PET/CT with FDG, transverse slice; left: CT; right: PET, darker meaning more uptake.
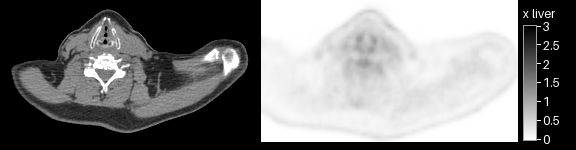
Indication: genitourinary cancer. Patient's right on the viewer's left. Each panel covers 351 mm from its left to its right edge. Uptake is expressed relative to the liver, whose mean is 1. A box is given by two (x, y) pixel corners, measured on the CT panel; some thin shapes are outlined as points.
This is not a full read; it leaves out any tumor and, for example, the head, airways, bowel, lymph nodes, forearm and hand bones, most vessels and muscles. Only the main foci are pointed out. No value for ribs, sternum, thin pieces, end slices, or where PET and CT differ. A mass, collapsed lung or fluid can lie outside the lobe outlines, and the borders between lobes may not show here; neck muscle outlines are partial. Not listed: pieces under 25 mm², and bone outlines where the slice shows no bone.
The slice passes through the lower neck.
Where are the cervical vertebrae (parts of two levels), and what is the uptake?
Outline (109, 54) (115, 60) (120, 58) (116, 66) (125, 73) (114, 78) (106, 86) (106, 90) (102, 91) (103, 86) (99, 80) (84, 73) (95, 72) (105, 84) (117, 71) (116, 69) (94, 67) (95, 62) (89, 57) (97, 58) and (85, 63)-(91, 65) and (121, 64)-(128, 67) and (84, 67)-(92, 72); mean uptake 1.0 times the liver's.
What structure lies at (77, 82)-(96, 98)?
Right deep back muscles (part), mean uptake 0.4 times the liver's.
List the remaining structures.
Left scapula: (223, 50)-(238, 75); mean uptake 0.2 times the liver's
Left deep back muscles (part): (109, 83)-(127, 102); mean uptake 0.4 times the liver's
Left clavicle: (202, 50)-(218, 61)